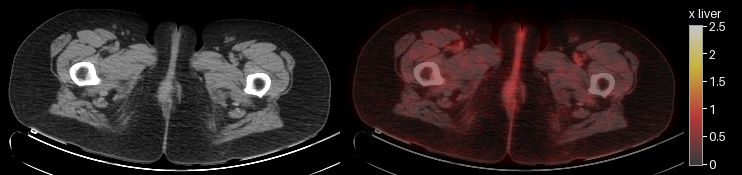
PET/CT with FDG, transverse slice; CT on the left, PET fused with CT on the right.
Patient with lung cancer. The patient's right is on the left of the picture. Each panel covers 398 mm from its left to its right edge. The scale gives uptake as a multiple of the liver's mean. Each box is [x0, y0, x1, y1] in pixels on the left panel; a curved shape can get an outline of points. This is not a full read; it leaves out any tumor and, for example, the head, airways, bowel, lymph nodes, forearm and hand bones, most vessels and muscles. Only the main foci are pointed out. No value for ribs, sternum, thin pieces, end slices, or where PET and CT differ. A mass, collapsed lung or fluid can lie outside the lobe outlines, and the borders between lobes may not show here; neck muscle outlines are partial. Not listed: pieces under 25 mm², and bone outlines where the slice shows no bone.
Upper thighs.
Left gluteus maximus, [225, 105, 278, 138], mean uptake 0.2 times the liver's. Right gluteus maximus [57, 90, 106, 127]: mean uptake 0.2 times the liver's. Left femur, [245, 73, 270, 96], mean uptake 0.2 times the liver's. The right femur is at [70, 61, 100, 85], mean uptake 0.4 times the liver's.